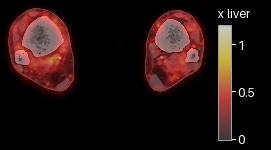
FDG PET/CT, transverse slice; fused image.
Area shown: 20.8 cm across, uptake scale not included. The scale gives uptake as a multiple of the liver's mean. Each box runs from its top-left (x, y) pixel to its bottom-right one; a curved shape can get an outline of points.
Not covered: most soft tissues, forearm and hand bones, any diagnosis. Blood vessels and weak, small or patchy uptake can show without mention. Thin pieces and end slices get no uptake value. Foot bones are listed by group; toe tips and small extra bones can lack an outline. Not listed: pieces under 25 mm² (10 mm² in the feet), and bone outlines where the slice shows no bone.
Lower legs.
Anatomy and uptake:
- Left fibula: (187, 48) to (198, 61)
- Right fibula: (14, 49) to (29, 64)
- Left tibia: (154, 19) to (189, 52); mean uptake 0.1 times the liver's
- Right tibia: (22, 16) to (63, 56); mean uptake 0.1 times the liver's